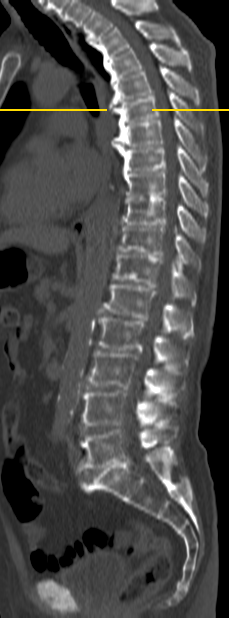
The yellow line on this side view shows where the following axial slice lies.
The line crosses the T6 vertebral body.
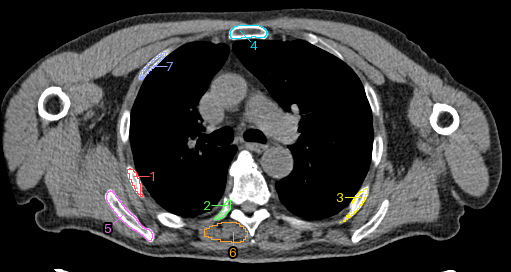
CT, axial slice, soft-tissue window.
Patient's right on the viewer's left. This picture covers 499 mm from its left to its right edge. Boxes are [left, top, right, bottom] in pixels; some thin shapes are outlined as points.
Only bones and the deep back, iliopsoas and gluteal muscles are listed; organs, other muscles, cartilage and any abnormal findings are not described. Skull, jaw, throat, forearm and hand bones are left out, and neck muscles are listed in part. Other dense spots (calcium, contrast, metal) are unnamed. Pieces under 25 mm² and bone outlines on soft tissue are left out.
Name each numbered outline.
1: right rib 5
2: right rib 7
3: left rib 6
4: sternum
5: right scapula
6: right paraspinal muscles
7: right rib 3
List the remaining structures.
T6: [229, 151, 268, 204] and [231, 211, 268, 234]
Left rib 3: [321, 45, 342, 59]
Left rib 4: [365, 86, 377, 114]
Left rib 5: [372, 137, 380, 165]
Left rib 7: [282, 216, 307, 226]
Right rib 4: [121, 112, 130, 142]
Right rib 6: [160, 214, 183, 227]
Left humerus: [430, 104, 459, 134]
Right humerus: [38, 87, 69, 120]
Left scapula: outline 384,201 387,202 386,210 378,224 357,241 353,240 354,233 373,218
Left paraspinal muscles: [257, 220, 294, 242]